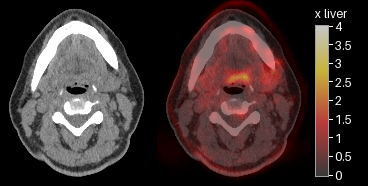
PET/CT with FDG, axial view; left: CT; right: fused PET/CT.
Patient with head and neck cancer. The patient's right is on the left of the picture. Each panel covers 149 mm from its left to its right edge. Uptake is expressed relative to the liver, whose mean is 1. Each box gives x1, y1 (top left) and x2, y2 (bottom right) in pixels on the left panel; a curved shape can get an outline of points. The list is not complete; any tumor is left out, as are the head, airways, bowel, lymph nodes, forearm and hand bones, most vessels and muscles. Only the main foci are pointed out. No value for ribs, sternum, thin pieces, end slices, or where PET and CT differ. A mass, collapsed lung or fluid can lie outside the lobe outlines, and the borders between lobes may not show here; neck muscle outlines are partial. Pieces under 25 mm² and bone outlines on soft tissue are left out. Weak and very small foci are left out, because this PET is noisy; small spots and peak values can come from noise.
Level of the middle cervical spine.
| Structure | Location |
|---|---|
| cervical vertebrae (parts of two levels) | x1=83 y1=102 x2=91 y2=112 and x1=64 y1=103 x2=69 y2=113 and outline 54,116 64,118 75,128 82,126 92,116 100,117 101,120 100,122 91,123 78,135 61,122 55,122 |
There is a focus of increased uptake at the level of the middle of the neck, near the midline, in front of the spine (up to 2.5 x liver), at x1=69 y1=71 x2=92 y2=83.